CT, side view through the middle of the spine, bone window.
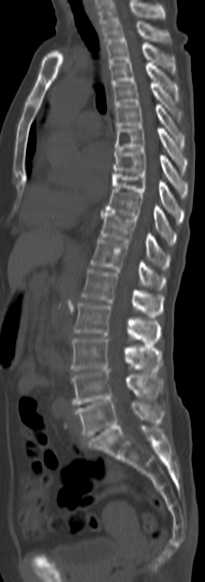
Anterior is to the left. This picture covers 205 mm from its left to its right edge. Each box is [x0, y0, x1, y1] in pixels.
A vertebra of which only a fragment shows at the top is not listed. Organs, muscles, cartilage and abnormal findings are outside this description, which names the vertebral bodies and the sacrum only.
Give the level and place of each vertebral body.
T1: [100, 6, 116, 22]. T2: [104, 24, 123, 41]. The T3 vertebra is at [107, 42, 127, 59]. T4: [110, 63, 132, 80]. T5 at [113, 84, 138, 103]. The T6 vertebra is at [116, 105, 141, 125]. T7 at [116, 129, 143, 149]. T8 at [116, 153, 145, 173]. T9: [113, 174, 143, 191]. The T10 vertebra is at [108, 191, 141, 216]. T11 at [102, 213, 135, 239]. The T12 vertebra is at [94, 240, 126, 267]. L1: [83, 270, 116, 299]. The L2 vertebra is at [75, 303, 109, 332]. L3 at [72, 339, 107, 368]. The L4 vertebra is at [74, 371, 110, 403]. L5 at [80, 400, 115, 434]. The sacrum and coccyx are at [88, 420, 183, 572].